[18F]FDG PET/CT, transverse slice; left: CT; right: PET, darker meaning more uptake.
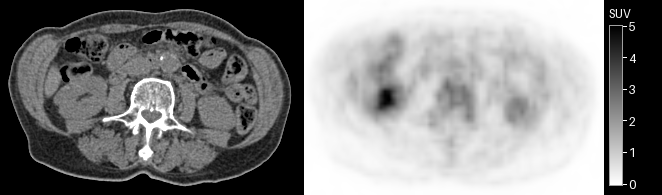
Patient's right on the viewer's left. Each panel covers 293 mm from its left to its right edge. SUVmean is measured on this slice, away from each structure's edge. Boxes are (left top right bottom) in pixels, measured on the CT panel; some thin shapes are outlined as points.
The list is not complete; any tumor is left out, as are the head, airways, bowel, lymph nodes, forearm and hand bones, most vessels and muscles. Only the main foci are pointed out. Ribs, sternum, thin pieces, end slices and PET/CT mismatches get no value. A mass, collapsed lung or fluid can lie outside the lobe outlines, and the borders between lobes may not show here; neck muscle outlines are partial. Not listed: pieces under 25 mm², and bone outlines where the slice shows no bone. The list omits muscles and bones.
Abdominal level.
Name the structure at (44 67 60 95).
Liver, mean SUV 1.6.
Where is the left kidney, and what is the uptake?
At (198 98 234 127); mean SUV 2.0.
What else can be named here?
Right kidney: (55 76 106 117); mean SUV 2.5
IVC: (130 67 149 74)
Aorta: (159 55 180 72); mean SUV 1.4
On PET there is increased uptake at (76 90 88 107), in or next to the right kidney (peak above the display maximum of SUV 5).